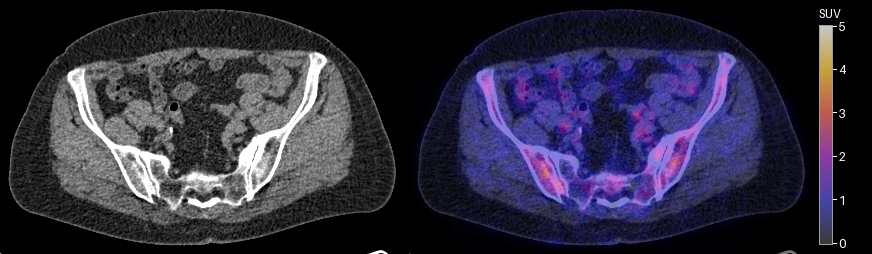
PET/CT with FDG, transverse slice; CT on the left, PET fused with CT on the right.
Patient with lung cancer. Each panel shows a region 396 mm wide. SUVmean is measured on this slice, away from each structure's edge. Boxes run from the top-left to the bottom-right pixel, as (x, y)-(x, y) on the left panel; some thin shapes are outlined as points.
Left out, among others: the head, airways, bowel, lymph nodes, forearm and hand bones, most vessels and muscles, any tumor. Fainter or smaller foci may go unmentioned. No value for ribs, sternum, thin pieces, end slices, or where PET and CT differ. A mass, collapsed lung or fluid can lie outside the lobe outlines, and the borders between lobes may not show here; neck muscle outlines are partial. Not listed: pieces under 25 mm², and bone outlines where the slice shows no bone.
The slice passes through the pelvis.
Left iliac artery at (236, 112)-(246, 118). Right iliac artery: (148, 115)-(160, 125). Left iliac vein at (233, 119)-(246, 132). Right iliac vein at (156, 121)-(164, 131). The left deep back muscles are at (213, 206)-(232, 217). Right deep back muscles (173, 204)-(198, 217): SUVmean 0.9. Left gluteus maximus, outline (341, 150) (347, 153) (349, 160) (340, 177) (269, 211) (258, 214) (248, 211) (285, 176), SUVmean 0.5. Right gluteus maximus, outline (54, 163) (64, 164) (146, 201) (163, 213) (163, 219) (150, 220) (128, 214) (70, 191) (54, 174), SUVmean 0.5. The left gluteus medius is at (281, 75)-(347, 169), SUVmean 0.7. Right gluteus medius (50, 101)-(120, 180): SUVmean 0.7. Left gluteus minimus at outline (322, 84) (326, 89) (320, 109) (314, 117) (311, 117) (300, 129) (295, 131) (299, 119) (315, 102). The right gluteus minimus is at outline (67, 90) (72, 93) (76, 109) (87, 128) (96, 138) (82, 131) (74, 123) (68, 106). The left iliopsoas is at outline (305, 64) (307, 83) (300, 105) (283, 125) (259, 131) (253, 119) (242, 109) (242, 95) (257, 92) (267, 103) (283, 103) (298, 85), SUVmean 0.8. Right iliopsoas, (90, 93)-(152, 143), SUVmean 0.9. The left ilium is at outline (310, 53) (320, 53) (326, 59) (318, 72) (314, 102) (287, 135) (269, 180) (250, 197) (248, 173) (256, 152) (254, 138) (283, 126) (301, 105) (307, 91), SUVmean 1.8. The right ilium is at outline (77, 67) (84, 69) (84, 85) (96, 125) (122, 146) (132, 146) (143, 152) (141, 162) (153, 186) (152, 202) (130, 188) (110, 147) (82, 118) (76, 95) (68, 82) (68, 73), SUVmean 1.8. Sacrum (142, 143)-(255, 208): SUVmean 1.3.